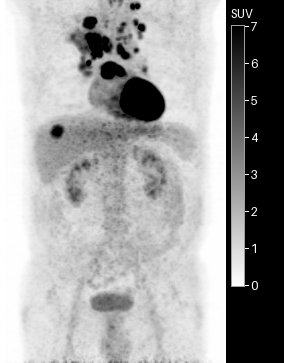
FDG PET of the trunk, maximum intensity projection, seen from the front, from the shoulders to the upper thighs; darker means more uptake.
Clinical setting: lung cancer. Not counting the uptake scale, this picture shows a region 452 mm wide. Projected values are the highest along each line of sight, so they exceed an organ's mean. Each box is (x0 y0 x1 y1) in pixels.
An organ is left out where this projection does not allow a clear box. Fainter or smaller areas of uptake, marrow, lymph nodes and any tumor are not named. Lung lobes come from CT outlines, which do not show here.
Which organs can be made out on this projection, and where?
[{"structure": "heart", "location": "(86 70 165 128)", "uptake": "peak above the display maximum of SUV 7"}, {"structure": "liver", "location": "(33 113 149 192)", "uptake": "around SUV 2.8 as projected"}, {"structure": "spleen", "location": "(136 119 198 167)", "uptake": "around SUV 2.0 as projected"}, {"structure": "left kidney", "location": "(135 146 171 204)", "uptake": "SUV up to 5.4 here"}, {"structure": "right kidney", "location": "(60 151 95 209)", "uptake": "SUV up to 5.8 here"}, {"structure": "bladder", "location": "(88 292 133 315)", "uptake": "SUV up to 4.8 here"}]
An area of increased uptake lies in the chest, right of the midline, covering (67 15 112 77); peak above the display maximum of SUV 7. Increased uptake in the chest, near the midline covers (98 59 136 79) (peak above the display maximum of SUV 7). There is a focus of increased uptake in the chest, left of the midline (peak above the display maximum of SUV 7), at (114 41 131 60). There is a focus of increased uptake in the chest, left of the midline (peak above the display maximum of SUV 7), at (134 22 146 39). A focus of increased uptake lies in the lower neck, left of the midline, at (129 1 140 11); peak above the display maximum of SUV 7. A focus of increased uptake lies in the chest, right of the midline, at (49 125 64 139); peak above the display maximum of SUV 7.